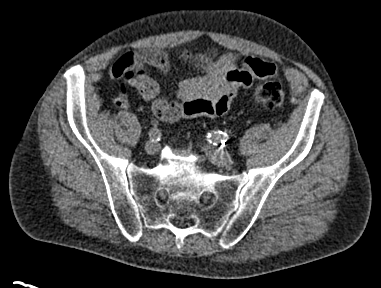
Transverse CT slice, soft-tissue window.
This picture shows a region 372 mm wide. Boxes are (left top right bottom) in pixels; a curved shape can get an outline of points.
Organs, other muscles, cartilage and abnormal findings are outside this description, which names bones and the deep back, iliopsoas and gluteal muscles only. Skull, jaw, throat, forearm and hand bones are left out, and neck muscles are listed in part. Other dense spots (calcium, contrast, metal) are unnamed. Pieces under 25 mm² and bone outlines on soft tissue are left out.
The slice passes through the pelvis.
| Structure | Location |
|---|---|
| left ilium | outline 315,89 324,98 310,150 298,164 278,178 243,237 228,248 222,247 221,238 238,210 248,172 271,166 292,147 307,114 311,92 |
| right ilium | outline 75,65 83,71 83,104 89,133 107,154 126,162 126,182 142,229 137,240 127,239 119,230 100,168 70,127 64,72 |
| sacrum | (127 151 246 247) |
| left deep back muscles | (186 237 213 256) |
| right deep back muscles | (146 230 174 252) |
| left gluteus maximus | (237 203 333 259) |
| right gluteus maximus | (49 186 114 240) |
| left gluteus medius | outline 337,124 344,129 347,146 347,166 339,185 313,199 264,214 264,204 272,193 307,172 325,155 329,135 |
| right gluteus medius | (38 113 103 200) |
| left gluteus minimus | outline 323,106 328,107 334,118 324,148 304,171 291,179 284,179 284,173 296,166 311,149 |
| right gluteus minimus | outline 60,87 63,87 66,119 88,157 84,157 61,131 55,108 55,95 |
| left iliopsoas | (240 100 307 166) |
| right iliopsoas | (84 90 140 155) |